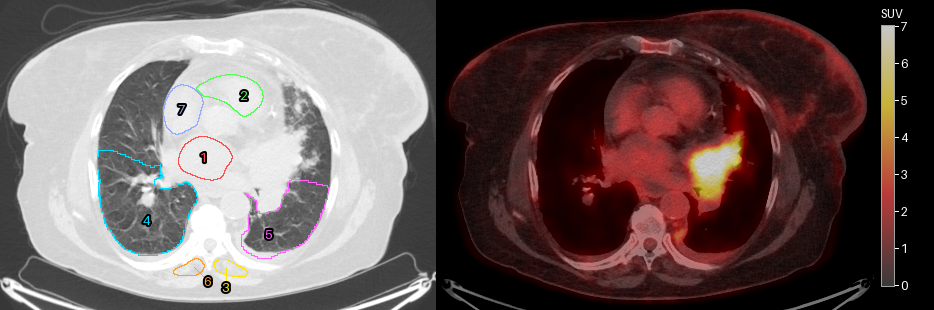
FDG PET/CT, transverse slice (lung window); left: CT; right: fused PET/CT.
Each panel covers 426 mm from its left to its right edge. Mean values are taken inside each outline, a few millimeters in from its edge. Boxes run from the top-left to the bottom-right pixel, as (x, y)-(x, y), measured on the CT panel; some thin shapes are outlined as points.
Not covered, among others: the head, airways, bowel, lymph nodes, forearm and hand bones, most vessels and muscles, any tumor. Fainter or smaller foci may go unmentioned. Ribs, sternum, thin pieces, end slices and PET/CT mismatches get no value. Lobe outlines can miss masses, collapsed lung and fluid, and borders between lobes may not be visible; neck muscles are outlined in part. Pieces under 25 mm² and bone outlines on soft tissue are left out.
Chest.
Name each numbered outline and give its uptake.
1: left atrium, SUVmean about 2.1
2: right ventricle, SUVmean about 1.7
3: left deep back muscles, SUVmean about 0.8
4: right lower lobe, SUVmean about 0.7
5: left lower lobe, SUVmean about 0.7
6: right deep back muscles, SUVmean about 1.0
7: right atrium, SUVmean about 1.6
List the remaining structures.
Right middle lobe: (98, 60)-(188, 166); SUVmean about 0.5
Left upper lobe: (281, 82)-(331, 186); SUVmean about 1.1
Right upper lobe: (127, 60)-(159, 78)
Myocardium: (247, 113)-(258, 123)
Aorta: (203, 105)-(233, 135) and (220, 191)-(250, 218); SUVmean about 2.1
Sternum: (200, 39)-(231, 53)
Vertebrae (parts of two levels): (185, 208)-(224, 262) and (199, 253)-(219, 266)
Right ribs: (108, 67)-(131, 91) and (91, 115)-(100, 138) and (89, 162)-(98, 200) and outline (191, 234) (196, 238) (195, 243) (180, 262) (168, 267) (139, 268) (125, 259) (136, 264) (165, 260) (177, 253)
Left ribs: (310, 90)-(325, 109) and (331, 133)-(339, 155) and (326, 180)-(336, 214) and outline (227, 234) (230, 236) (233, 247) (241, 255) (271, 267) (256, 268) (235, 260) (223, 242)
Increased uptake in the chest, left of the midline, next to the left upper lobe covers (250, 136)-(300, 198) (peak over SUV 7, where the scale ends).